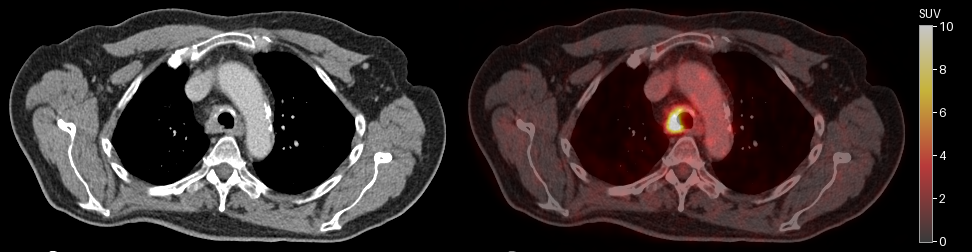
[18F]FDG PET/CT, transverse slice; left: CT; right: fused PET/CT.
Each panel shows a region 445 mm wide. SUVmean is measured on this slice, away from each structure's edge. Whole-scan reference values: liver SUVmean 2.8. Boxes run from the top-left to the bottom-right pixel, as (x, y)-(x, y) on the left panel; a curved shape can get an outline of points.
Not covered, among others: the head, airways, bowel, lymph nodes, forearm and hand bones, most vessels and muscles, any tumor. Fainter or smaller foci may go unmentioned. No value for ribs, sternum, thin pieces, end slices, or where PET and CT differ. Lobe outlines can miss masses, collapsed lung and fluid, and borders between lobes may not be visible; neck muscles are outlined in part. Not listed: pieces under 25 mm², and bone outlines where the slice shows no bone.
The slice passes through the chest.
The left lower lobe is at (254, 160)-(333, 194), SUVmean 0.7, well below the liver. Left upper lobe, (257, 53)-(353, 168), SUVmean 0.6, well below the liver. Right upper lobe, (113, 66)-(207, 185), SUVmean 0.7, well below the liver. The aorta is at (217, 63)-(272, 159), SUVmean 2.2, below the liver. Left deep back muscles (228, 190)-(263, 212): SUVmean 0.8. Right deep back muscles, (184, 187)-(216, 208), SUVmean 1.0. Left scapula at outline (377, 152) (388, 153) (391, 156) (390, 160) (378, 165) (373, 183) (353, 205) (339, 216) (338, 222) (340, 226) (338, 228) (321, 229) (323, 223) (329, 221) (338, 212) (352, 205) (362, 190) (371, 181) (375, 172) (374, 156). The right scapula is at outline (60, 119) (74, 125) (70, 150) (72, 162) (90, 193) (108, 210) (108, 214) (81, 205) (88, 200) (88, 193) (71, 165) (68, 154) (70, 136) (59, 127). Sternum at (198, 32)-(254, 56). Vertebrae (parts of two levels) (208, 136)-(241, 166) and (207, 170)-(218, 182) and (228, 170)-(258, 197) and (208, 180)-(229, 211) and (188, 183)-(203, 191): SUVmean 1.8. Right ribs at (168, 44)-(200, 68) and (119, 78)-(139, 106) and (103, 140)-(110, 155) and outline (206, 159) (208, 169) (204, 175) (181, 191) (151, 194) (150, 189) (154, 187) (169, 186) (200, 171) and (113, 164)-(127, 180). The left ribs are at (316, 69)-(335, 91) and (356, 115)-(364, 135) and (350, 144)-(361, 165) and (239, 163)-(266, 193) and (296, 175)-(340, 203).
Focal uptake in the chest, near the midline, at (206, 105)-(229, 134): peak above SUV 10, the top of the scale.